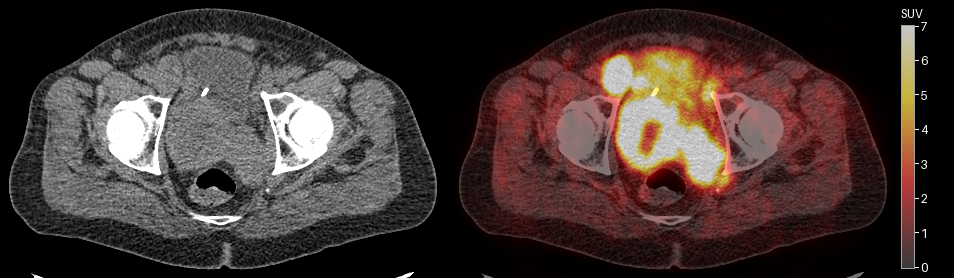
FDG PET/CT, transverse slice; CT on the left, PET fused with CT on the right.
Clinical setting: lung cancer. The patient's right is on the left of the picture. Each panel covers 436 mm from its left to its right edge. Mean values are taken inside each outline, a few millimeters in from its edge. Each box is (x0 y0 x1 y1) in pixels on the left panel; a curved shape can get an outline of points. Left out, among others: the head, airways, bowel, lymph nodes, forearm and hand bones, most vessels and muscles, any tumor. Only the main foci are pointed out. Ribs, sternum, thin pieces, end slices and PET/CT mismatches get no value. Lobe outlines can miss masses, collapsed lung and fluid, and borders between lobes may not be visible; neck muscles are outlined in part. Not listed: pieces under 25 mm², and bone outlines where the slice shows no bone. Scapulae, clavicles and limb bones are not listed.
The slice passes through the pelvis.
Structures:
Left iliac artery: (289 66 303 78)
Right iliac artery: (133 66 145 78)
Left iliac vein: (275 69 289 84)
Right iliac vein: (146 69 157 84)
Left gluteus maximus: (241 165 397 236); SUVmean 0.8
Right gluteus maximus: (46 163 193 238); SUVmean 0.8
Left gluteus medius: (343 149 374 173) and (371 125 382 138)
Right gluteus medius: (47 111 94 173); SUVmean 1.1
Left gluteus minimus: outline 357,100 362,105 363,118 356,138 339,158 331,161 332,152 343,138 354,115 354,103; SUVmean 1.2
Right gluteus minimus: outline 84,109 97,138 117,160 117,164 104,161 87,141; SUVmean 1.2
Left iliopsoas: (290 69 348 98); SUVmean 1.1
Right iliopsoas: (101 71 140 98); SUVmean 1.3
Left hip bone: (262 91 326 173); SUVmean 0.7
Right hip bone: (109 95 169 173); SUVmean 0.6
Sacrum: (193 214 240 224)
Further areas of uptake in the abdomen or pelvis: (152 52 278 185); peak above SUV 7, the top of the scale.